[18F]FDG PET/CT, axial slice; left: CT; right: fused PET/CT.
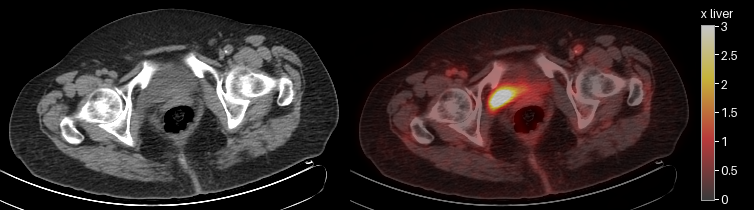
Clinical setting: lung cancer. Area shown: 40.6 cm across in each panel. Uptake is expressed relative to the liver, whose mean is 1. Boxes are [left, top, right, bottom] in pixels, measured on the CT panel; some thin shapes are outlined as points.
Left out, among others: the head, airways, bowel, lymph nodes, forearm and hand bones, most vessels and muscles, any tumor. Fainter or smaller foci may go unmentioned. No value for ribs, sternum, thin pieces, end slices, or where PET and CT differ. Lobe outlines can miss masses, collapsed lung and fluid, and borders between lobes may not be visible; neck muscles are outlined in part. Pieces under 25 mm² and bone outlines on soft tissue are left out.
Pelvic level.
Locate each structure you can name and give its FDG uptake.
Anatomy and uptake:
Urinary bladder: [148, 64, 196, 99]; peak over 3 x liver, where the scale ends
Left femoral artery: [224, 45, 232, 53]
Right femoral artery: [96, 69, 106, 75]
Left femoral vein: [218, 50, 225, 58]
Right femoral vein: [108, 71, 117, 78]
Left gluteus maximus: [215, 108, 298, 168]; mean uptake 0.2 times the liver's
Right gluteus maximus: [61, 145, 168, 181]; mean uptake 0.2 times the liver's
Right gluteus medius: [46, 118, 60, 134]
Left iliopsoas: [234, 47, 261, 69]; mean uptake 0.3 times the liver's
Right iliopsoas: [75, 75, 101, 91]; mean uptake 0.3 times the liver's
Left acetabulum, superior pubic ramus and ischium: outline 191,56 210,67 221,79 225,89 249,101 241,121 234,127 228,126 227,114 216,90 214,74 205,71 202,76 196,75 190,61; mean uptake 0.4 times the liver's
Right hip bone around the acetabulum: outline 145,62 155,69 143,88 137,85 131,92 128,131 132,144 129,145 101,125 114,119 125,108 125,100 116,89 137,76; mean uptake 0.3 times the liver's
Left femur: [225, 67, 292, 104]; mean uptake 0.2 times the liver's
Right femur: [78, 88, 121, 125] and [61, 117, 81, 142]; mean uptake 0.2 times the liver's
Increased uptake in or close to the urinary bladder lies at [139, 88, 165, 108]; peak over 3 x liver, where the scale ends.